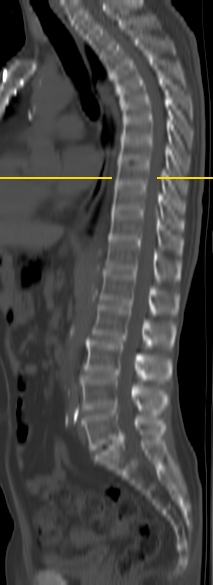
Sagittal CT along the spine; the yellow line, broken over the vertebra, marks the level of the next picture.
The line crosses the T9 vertebral body.
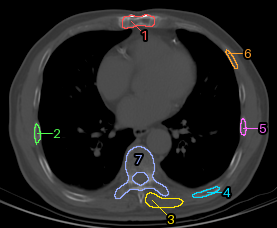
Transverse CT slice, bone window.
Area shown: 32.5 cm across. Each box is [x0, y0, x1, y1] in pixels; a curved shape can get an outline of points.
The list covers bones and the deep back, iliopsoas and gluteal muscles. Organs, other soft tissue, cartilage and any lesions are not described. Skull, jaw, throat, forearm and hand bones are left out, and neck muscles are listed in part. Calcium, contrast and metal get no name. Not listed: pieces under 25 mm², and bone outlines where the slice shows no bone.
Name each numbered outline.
1: sternum
2: right 7th rib
3: left deep back muscles
4: left 9th rib
5: left 7th rib
6: left 5th rib
7: T9 vertebra
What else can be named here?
Part of T8: [137, 191, 143, 201]
Left 6th rib: [239, 85, 244, 103]
Left 8th rib: [229, 152, 240, 176]
Right 5th rib: [38, 51, 49, 72]
Right 6th rib: [33, 89, 39, 107]
Right 8th rib: [40, 158, 52, 182]
Right 9th rib: [66, 192, 94, 201]
Right deep back muscles: [102, 194, 136, 209]